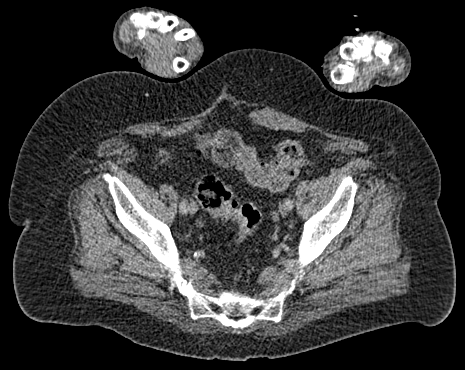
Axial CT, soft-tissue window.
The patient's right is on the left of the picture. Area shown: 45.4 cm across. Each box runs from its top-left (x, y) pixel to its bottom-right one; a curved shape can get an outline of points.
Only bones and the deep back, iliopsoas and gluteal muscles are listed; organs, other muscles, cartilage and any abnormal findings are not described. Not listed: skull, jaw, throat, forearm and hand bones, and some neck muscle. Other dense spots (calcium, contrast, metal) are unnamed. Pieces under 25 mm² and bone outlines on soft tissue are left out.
Pelvic level.
[{"structure": "left ilium", "location": "(299, 176) to (356, 264)"}, {"structure": "right ilium", "location": "outline (105, 175) (118, 179) (148, 213) (167, 225) (181, 277) (189, 284) (184, 291) (180, 292) (173, 273) (147, 244) (120, 220)"}, {"structure": "sacrum", "location": "(185, 285) to (287, 327)"}, {"structure": "left gluteus maximus", "location": "outline (391, 268) (403, 268) (406, 283) (401, 291) (328, 312) (295, 329) (285, 327) (285, 315) (304, 299) (341, 282)"}, {"structure": "right gluteus maximus", "location": "(73, 268) to (189, 327)"}, {"structure": "left gluteus medius", "location": "(314, 188) to (396, 280)"}, {"structure": "right gluteus medius", "location": "(77, 191) to (155, 274)"}, {"structure": "left gluteus minimus", "location": "outline (368, 182) (378, 189) (363, 223) (352, 237) (333, 249) (331, 242) (353, 217) (357, 195)"}, {"structure": "right gluteus minimus", "location": "outline (94, 182) (104, 185) (116, 215) (146, 245) (147, 252) (123, 240) (113, 229) (94, 194)"}, {"structure": "left iliopsoas", "location": "(294, 159) to (361, 215)"}, {"structure": "right iliopsoas", "location": "(111, 168) to (175, 220)"}]